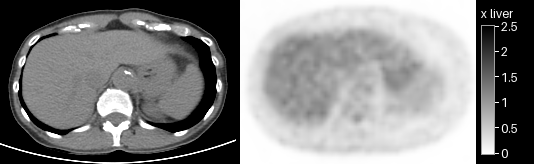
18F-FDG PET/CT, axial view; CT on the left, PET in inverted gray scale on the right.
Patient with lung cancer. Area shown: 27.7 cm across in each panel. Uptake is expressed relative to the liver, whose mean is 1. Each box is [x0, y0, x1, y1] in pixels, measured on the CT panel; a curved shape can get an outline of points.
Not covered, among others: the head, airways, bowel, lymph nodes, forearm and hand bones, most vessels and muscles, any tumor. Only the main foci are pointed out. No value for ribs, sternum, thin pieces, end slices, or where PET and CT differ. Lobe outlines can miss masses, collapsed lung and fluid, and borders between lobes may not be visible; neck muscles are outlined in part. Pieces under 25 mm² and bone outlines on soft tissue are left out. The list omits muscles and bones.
Lower chest and upper abdomen.
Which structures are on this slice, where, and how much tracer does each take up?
[{"structure": "left kidney", "location": "[146, 106, 155, 114]"}, {"structure": "liver", "location": "[22, 29, 164, 127]", "uptake": "here 1.0 times the whole liver's mean"}, {"structure": "left lower lobe", "location": "outline 192,40 202,41 208,47 216,76 216,90 212,103 198,121 182,130 167,130 155,124 178,123 189,118 203,103 206,93 200,53 191,43"}, {"structure": "right lower lobe", "location": "[19, 94, 67, 134]"}, {"structure": "spleen", "location": "[158, 64, 203, 118]", "uptake": "mean uptake 0.7 times the liver's"}, {"structure": "stomach", "location": "[138, 58, 175, 98]", "uptake": "mean uptake 1.1 times the liver's"}, {"structure": "aorta", "location": "[112, 70, 134, 87]", "uptake": "mean uptake 0.8 times the liver's"}, {"structure": "inferior vena cava", "location": "[94, 77, 103, 86]"}]